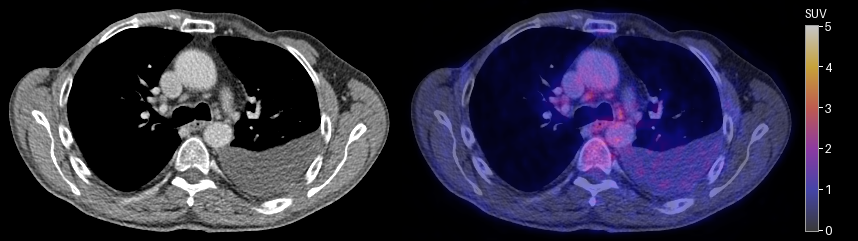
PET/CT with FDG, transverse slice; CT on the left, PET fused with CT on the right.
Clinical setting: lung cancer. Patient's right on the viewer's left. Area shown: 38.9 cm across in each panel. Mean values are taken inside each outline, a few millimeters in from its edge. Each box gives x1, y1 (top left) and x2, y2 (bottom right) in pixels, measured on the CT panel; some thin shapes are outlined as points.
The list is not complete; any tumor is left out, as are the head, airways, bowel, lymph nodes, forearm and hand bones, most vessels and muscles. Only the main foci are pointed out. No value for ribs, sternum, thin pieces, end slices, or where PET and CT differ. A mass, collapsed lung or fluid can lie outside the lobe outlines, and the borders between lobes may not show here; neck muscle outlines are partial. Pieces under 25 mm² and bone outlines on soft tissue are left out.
Thoracic level.
Lower lobe of the right lung, x1=79 y1=134 x2=180 y2=190, mean SUV 0.4. The upper lobe of the left lung is at x1=216 y1=37 x2=319 y2=150 and x1=248 y1=102 x2=254 y2=111, mean SUV 0.5. Upper lobe of the right lung x1=68 y1=28 x2=189 y2=153: mean SUV 0.4. Aorta x1=176 y1=49 x2=217 y2=90 and x1=204 y1=122 x2=232 y2=147: mean SUV 1.4. Pulmonary artery: x1=222 y1=93 x2=227 y2=101. Left paraspinal muscles x1=196 y1=191 x2=233 y2=215: mean SUV 0.6. Right paraspinal muscles x1=151 y1=188 x2=186 y2=210: mean SUV 0.6. Left scapula at outline 359,124 364,125 365,130 348,145 346,157 337,172 325,185 308,196 307,193 311,188 322,184 332,175 344,156 352,130. Right scapula: outline 33,111 39,111 46,118 53,140 53,154 56,163 63,175 78,190 78,194 73,191 55,165 51,156 50,135 47,129 36,120. The sternum is at x1=183 y1=19 x2=213 y2=32. Vertebrae (parts of two levels) x1=176 y1=137 x2=209 y2=173 and x1=171 y1=179 x2=217 y2=195 and x1=188 y1=197 x2=192 y2=204: mean SUV 1.8. Right ribs at x1=99 y1=19 x2=137 y2=42 and x1=61 y1=79 x2=72 y2=105 and x1=59 y1=126 x2=72 y2=147 and x1=71 y1=157 x2=89 y2=182. Left ribs: x1=288 y1=48 x2=318 y2=82 and x1=321 y1=116 x2=330 y2=142 and x1=307 y1=157 x2=320 y2=182 and x1=212 y1=163 x2=218 y2=172 and x1=254 y1=199 x2=289 y2=213.